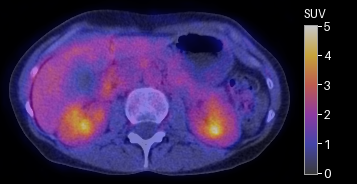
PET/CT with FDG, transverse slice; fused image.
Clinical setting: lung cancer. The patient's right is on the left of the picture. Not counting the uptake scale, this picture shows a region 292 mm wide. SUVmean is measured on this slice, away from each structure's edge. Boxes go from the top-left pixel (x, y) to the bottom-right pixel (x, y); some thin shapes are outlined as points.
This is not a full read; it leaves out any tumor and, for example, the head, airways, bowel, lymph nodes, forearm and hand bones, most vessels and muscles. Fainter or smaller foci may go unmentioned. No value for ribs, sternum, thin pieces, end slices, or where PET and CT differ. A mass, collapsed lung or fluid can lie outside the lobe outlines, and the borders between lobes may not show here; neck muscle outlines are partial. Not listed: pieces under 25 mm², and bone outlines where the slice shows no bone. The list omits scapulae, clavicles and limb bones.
Abdomen.
Outlined structures:
Gallbladder: (89, 74) to (97, 83)
Left kidney: (190, 101) to (240, 144); mean SUV 2.9
Right kidney: (58, 107) to (105, 141); mean SUV 3.2
Liver: outline (87, 33) (108, 34) (112, 39) (119, 36) (175, 38) (171, 43) (140, 55) (120, 60) (113, 58) (103, 69) (90, 73) (88, 97) (78, 106) (65, 110) (57, 126) (49, 132) (42, 129) (33, 109) (36, 76) (59, 50); mean SUV 1.9
Pancreas: outline (164, 53) (174, 56) (190, 81) (201, 87) (221, 88) (225, 91) (225, 98) (206, 98) (186, 89) (170, 72) (167, 62) (161, 57) and (126, 56) to (148, 70); mean SUV 1.8
Spleen: (258, 98) to (266, 110)
Stomach with its contents: (173, 34) to (231, 86); mean SUV 0.8
Aorta: (142, 67) to (161, 86); mean SUV 1.9
IVC: (118, 73) to (137, 89)
Left paraspinal muscles: (152, 142) to (217, 170); mean SUV 0.8
Right paraspinal muscles: (76, 144) to (141, 170); mean SUV 0.8
Left psoas muscle: (170, 98) to (185, 129); mean SUV 0.9
Right psoas muscle: (109, 104) to (123, 130); mean SUV 1.0
Vertebra: (125, 89) to (167, 123) and outline (130, 133) (145, 141) (157, 133) (162, 133) (161, 140) (151, 143) (147, 150) (146, 166) (143, 166) (145, 153) (138, 143) (130, 142) (128, 137); mean SUV 1.3
Right ribs: (32, 67) to (37, 75) and (25, 102) to (32, 115)
Left ribs: (267, 78) to (272, 87) and (267, 110) to (274, 120)
Increased uptake in or close to the left kidney lies at (210, 124) to (219, 134); SUV up to 4.8 here. On PET there is increased uptake at (80, 121) to (87, 129), in or next to the right kidney (SUV up to 4.4 here).